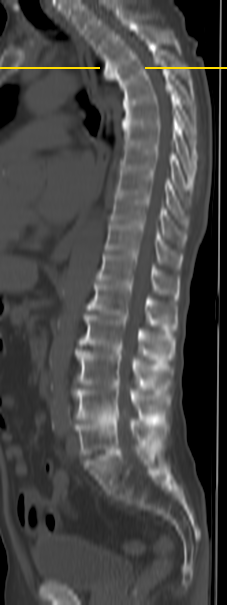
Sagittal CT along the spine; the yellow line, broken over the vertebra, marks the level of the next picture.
Level: T4.
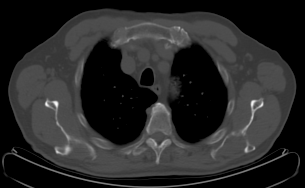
Axial CT, bone window.
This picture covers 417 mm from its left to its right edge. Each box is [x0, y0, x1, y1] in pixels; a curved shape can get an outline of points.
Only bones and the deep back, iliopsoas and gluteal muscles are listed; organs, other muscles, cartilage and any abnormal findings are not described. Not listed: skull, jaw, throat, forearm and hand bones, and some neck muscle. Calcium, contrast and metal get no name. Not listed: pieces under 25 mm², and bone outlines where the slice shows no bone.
Structures:
Part of T3: [153, 103, 165, 110]
T4 vertebra: [147, 109, 170, 134] and [146, 142, 170, 162]
Part of T5: [133, 147, 145, 154] and [146, 138, 156, 144] and [161, 139, 170, 144]
Left 2nd rib: [218, 63, 228, 83]
Left 3rd rib: [227, 101, 233, 114]
Left 4th rib: [207, 129, 223, 143]
Left 5th rib: [173, 140, 181, 145]
Right 2nd rib: [75, 63, 82, 86]
Right 3rd rib: [79, 114, 85, 127]
Right 4th rib: [95, 138, 110, 149]
Right 5th rib: [123, 138, 143, 153]
Sternum: [123, 22, 173, 40]
Left scapula: outline 259,98 262,98 263,104 255,111 246,131 248,140 254,148 245,152 244,137 241,134 231,135 212,155 212,150 220,145 227,134 237,131 249,121 250,102
Right scapula: outline 47,99 58,102 58,122 69,134 78,136 90,144 95,152 94,157 86,145 74,141 70,143 72,149 67,154 56,151 55,147 62,146 65,137 56,123 55,112 45,105
Left deep back muscles: [162, 148, 184, 161]
Right deep back muscles: [133, 149, 154, 162]